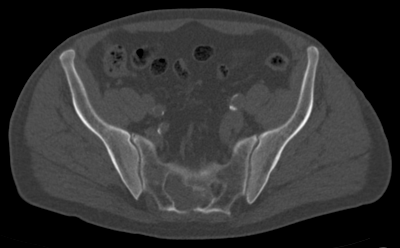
Transverse CT slice, bone window.
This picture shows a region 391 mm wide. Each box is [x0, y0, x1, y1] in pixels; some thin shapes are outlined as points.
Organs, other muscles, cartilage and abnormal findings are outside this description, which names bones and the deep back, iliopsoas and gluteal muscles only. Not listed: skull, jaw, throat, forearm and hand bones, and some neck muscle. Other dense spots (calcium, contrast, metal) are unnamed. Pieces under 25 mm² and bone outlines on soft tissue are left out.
Pelvis.
The left iliac bone is at outline 308,46 318,49 309,117 284,146 266,184 250,204 245,194 250,158 256,147 254,138 268,129 277,128 296,107 308,70. Right iliac bone at outline 67,49 75,52 73,65 96,113 132,135 130,140 138,152 138,174 143,186 136,199 117,173 104,143 74,110 67,75 59,59. Sacrum: [133, 137, 255, 214]. The right paraspinal muscles are at [162, 212, 176, 219]. Left gluteus maximus at outline 353,161 363,164 364,177 352,190 305,200 263,219 244,219 245,215 287,186. The right gluteus maximus is at outline 33,155 130,201 143,212 144,219 133,219 47,190 31,168. Left gluteus medius at outline 336,77 344,81 352,95 364,132 363,147 341,159 276,182 274,177 279,169 330,116 331,84. Right gluteus medius at outline 42,83 49,88 58,119 71,134 110,164 112,177 96,179 34,148 28,137 28,115 34,91. Left gluteus minimus: outline 321,61 332,75 326,114 317,130 293,145 291,141 313,111 314,78. Right gluteus minimus: outline 57,69 63,78 70,107 95,135 101,144 99,150 77,134 57,110 50,90 51,75. Left iliopsoas muscle: [242, 57, 307, 127]. The right iliopsoas muscle is at [80, 69, 146, 125].